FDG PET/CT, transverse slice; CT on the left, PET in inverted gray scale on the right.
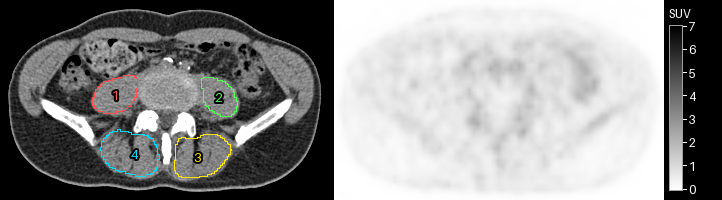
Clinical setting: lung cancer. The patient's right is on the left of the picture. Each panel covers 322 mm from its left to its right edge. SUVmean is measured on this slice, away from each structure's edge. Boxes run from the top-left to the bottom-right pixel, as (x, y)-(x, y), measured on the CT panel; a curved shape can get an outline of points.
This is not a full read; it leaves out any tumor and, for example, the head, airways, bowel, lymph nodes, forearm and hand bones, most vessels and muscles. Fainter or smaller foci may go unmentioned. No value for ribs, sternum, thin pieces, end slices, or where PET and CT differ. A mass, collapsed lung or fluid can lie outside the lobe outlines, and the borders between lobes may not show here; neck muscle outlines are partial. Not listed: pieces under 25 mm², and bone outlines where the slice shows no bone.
Lower abdomen, at the iliac crests.
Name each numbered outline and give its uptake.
1: right psoas, SUVmean about 0.8
2: left psoas, SUVmean about 0.9
3: left deep back muscles, SUVmean about 0.7
4: right deep back muscles, SUVmean about 0.6
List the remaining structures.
Left common iliac artery: (180, 60)-(190, 70)
Right common iliac artery: (160, 57)-(171, 66)
Left common iliac vein: (169, 66)-(174, 70)
Left ilium: outline (286, 98) (290, 98) (291, 102) (282, 116) (237, 145) (235, 135) (241, 126) (253, 123); SUVmean about 1.2
Right ilium: outline (41, 98) (87, 121) (93, 132) (93, 145) (73, 126) (44, 110); SUVmean about 0.9
Vertebrae (parts of two levels): (134, 111)-(157, 131) and (178, 112)-(194, 136) and (143, 118)-(156, 130) and (172, 118)-(187, 131) and (161, 134)-(170, 162)